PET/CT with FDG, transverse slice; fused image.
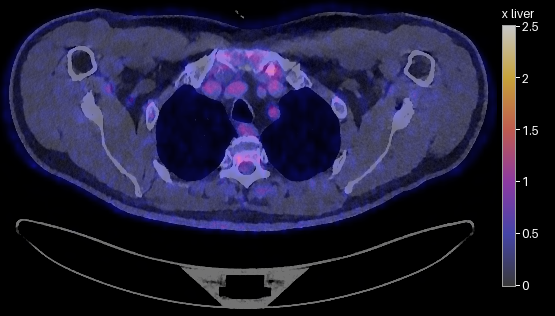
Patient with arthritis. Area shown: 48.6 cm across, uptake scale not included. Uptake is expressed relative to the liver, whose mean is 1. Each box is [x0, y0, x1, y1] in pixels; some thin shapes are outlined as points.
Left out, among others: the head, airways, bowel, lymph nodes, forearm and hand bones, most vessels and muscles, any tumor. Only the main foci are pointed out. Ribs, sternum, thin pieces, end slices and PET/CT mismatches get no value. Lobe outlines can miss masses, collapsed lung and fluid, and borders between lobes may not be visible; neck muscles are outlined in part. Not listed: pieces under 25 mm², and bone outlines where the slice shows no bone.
The slice passes through the chest.
| Structure | Location | Uptake |
|---|---|---|
| left lower lobe | [293, 179, 303, 181] | - |
| left upper lobe | [261, 85, 341, 179] | mean uptake 0.2 times the liver's |
| right upper lobe | [155, 82, 235, 181] | mean uptake 0.2 times the liver's |
| left deep back muscles | [250, 180, 283, 204] | mean uptake 0.5 times the liver's |
| right deep back muscles | [207, 180, 242, 202] | mean uptake 0.4 times the liver's |
| left clavicle | [267, 62, 275, 73] | - |
| left humerus | [405, 50, 435, 84] | mean uptake 0.2 times the liver's |
| right humerus | [67, 45, 95, 78] | mean uptake 0.1 times the liver's |
| left scapula | outline 408,104 413,113 406,129 395,133 384,158 348,193 345,190 348,185 363,176 387,150 394,116 | mean uptake 0.3 times the liver's |
| right scapula | outline 87,97 91,97 92,104 101,113 104,146 118,166 135,180 140,195 135,195 132,183 116,169 105,153 98,128 85,118 82,104 | mean uptake 0.2 times the liver's |
| sternum | [218, 49, 270, 71] | - |
| vertebra | [225, 142, 266, 190] | - |
| right ribs | [175, 52, 213, 87] and [146, 103, 157, 130] and [219, 151, 230, 167] and [153, 160, 171, 182] | - |
| left ribs | [279, 57, 311, 88] and [332, 98, 346, 117] and [261, 152, 268, 162] and [332, 152, 345, 174] | - |